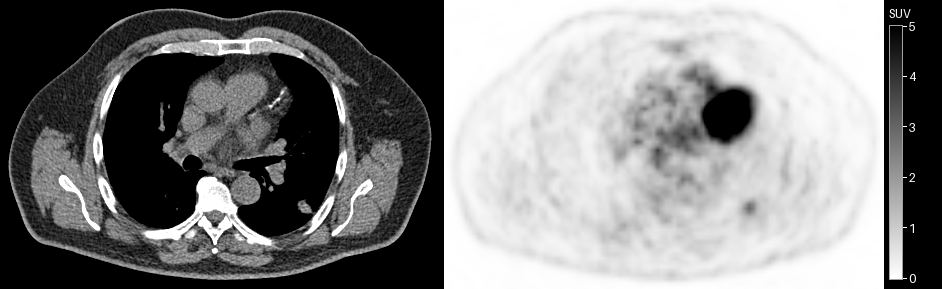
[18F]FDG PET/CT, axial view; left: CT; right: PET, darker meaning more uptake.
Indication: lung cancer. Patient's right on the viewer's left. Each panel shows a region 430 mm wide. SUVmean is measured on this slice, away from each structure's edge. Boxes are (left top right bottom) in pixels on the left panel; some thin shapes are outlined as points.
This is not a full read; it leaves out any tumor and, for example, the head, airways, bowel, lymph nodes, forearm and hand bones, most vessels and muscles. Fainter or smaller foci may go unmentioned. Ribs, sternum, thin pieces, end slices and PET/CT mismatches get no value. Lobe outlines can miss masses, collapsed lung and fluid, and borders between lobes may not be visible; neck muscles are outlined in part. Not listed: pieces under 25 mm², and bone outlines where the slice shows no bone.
The slice passes through the chest.
[{"structure": "left lower lobe", "location": "(240 174 322 235)", "uptake": "SUVmean about 0.9"}, {"structure": "right lower lobe", "location": "(118 168 205 227)", "uptake": "SUVmean about 0.6"}, {"structure": "left upper lobe", "location": "(270 54 337 198)", "uptake": "SUVmean about 0.8"}, {"structure": "right upper lobe", "location": "(103 53 222 194)", "uptake": "SUVmean about 0.5"}, {"structure": "aorta", "location": "(192 82 225 112) and (232 174 260 204)", "uptake": "SUVmean about 1.7"}, {"structure": "main pulmonary artery", "location": "(226 71 266 118)", "uptake": "SUVmean about 2.0"}, {"structure": "pulmonary artery", "location": "(178 128 217 153) and (274 168 280 178)", "uptake": "SUVmean about 1.8"}, {"structure": "left deep back muscles", "location": "(220 233 253 254)", "uptake": "SUVmean about 0.7"}, {"structure": "right deep back muscles", "location": "(174 233 209 254)", "uptake": "SUVmean about 0.8"}, {"structure": "left scapula", "location": "outline 366,180 371,182 371,188 355,198 349,220 337,233 333,234 335,229 348,218 352,196"}, {"structure": "right scapula", "location": "outline 61,175 66,176 81,194 88,217 98,226 97,229 85,218 79,197 60,184"}, {"structure": "sternum", "location": "(215 39 252 54)"}, {"structure": "vertebrae (parts of two levels)", "location": "(200 181 233 212) and (200 218 209 224) and (220 219 229 226) and (203 225 229 243)", "uptake": "SUVmean about 1.5"}, {"structure": "right ribs", "location": "(154 45 169 53) and (101 76 119 118) and (93 134 102 164) and (100 179 116 212) and outline 196,206 201,212 199,218 179,237 157,238 146,234 147,231 166,230 183,223 193,215"}, {"structure": "left ribs", "location": "(334 85 343 124) and (337 151 345 181) and (304 198 333 234) and outline 234,207 237,218 251,231 268,239 269,243 248,241 231,220 231,211"}]